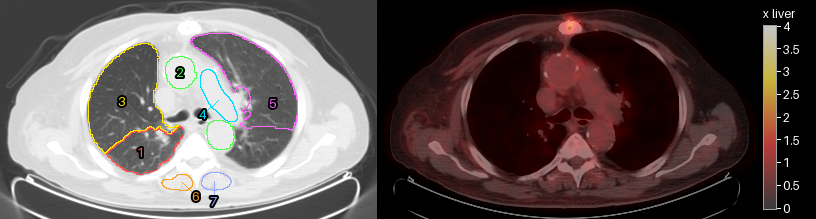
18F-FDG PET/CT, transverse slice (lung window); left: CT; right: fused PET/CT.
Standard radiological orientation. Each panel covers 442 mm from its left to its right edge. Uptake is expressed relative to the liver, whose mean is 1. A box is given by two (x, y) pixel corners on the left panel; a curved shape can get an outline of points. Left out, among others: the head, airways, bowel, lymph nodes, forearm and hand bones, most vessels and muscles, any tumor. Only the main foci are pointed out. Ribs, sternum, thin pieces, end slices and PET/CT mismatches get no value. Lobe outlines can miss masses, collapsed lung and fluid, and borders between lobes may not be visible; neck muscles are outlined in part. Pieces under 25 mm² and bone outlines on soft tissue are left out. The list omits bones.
Thoracic level.
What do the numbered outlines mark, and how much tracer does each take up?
1: right lower lobe, mean uptake 0.3 times the liver's
2: aorta, mean uptake 0.8 times the liver's
3: right upper lobe, mean uptake 0.2 times the liver's
4: pulmonary artery, mean uptake 0.8 times the liver's
5: left upper lobe, mean uptake 0.2 times the liver's
6: right deep back muscles, mean uptake 0.5 times the liver's
7: left deep back muscles, mean uptake 0.5 times the liver's
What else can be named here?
Left lower lobe: (226, 126)-(292, 169); mean uptake 0.3 times the liver's
Focal uptake in the chest, near the midline, next to the sternum, at (185, 17)-(194, 23): peak uptake 1.8 times the liver's mean.